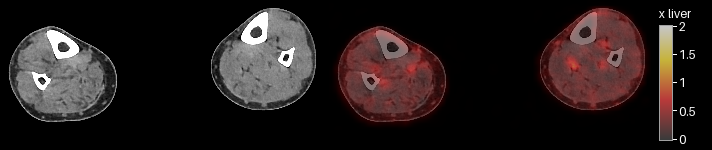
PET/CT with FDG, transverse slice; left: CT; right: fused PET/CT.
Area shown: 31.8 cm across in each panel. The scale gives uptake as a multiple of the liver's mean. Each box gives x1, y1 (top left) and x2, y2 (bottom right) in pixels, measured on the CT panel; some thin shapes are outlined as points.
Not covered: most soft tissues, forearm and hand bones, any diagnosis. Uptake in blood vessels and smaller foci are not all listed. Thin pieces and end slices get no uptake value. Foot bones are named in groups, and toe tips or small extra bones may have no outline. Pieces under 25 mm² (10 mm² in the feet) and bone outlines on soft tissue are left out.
The slice passes through the lower legs.
Left fibula at x1=279 y1=47 x2=295 y2=66. Right fibula: x1=31 y1=72 x2=50 y2=89. Left tibia, x1=242 y1=12 x2=268 y2=45, about 0.1 x liver. Right tibia, x1=47 y1=29 x2=78 y2=59, about 0.1 x liver.